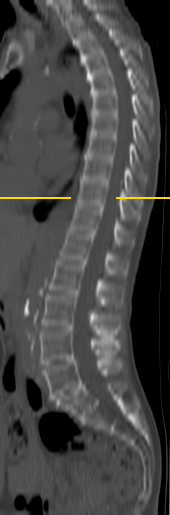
The yellow line on this side view shows where the following axial slice lies.
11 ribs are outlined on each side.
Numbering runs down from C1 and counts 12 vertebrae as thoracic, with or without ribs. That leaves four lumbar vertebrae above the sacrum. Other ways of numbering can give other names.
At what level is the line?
The slice is at T10.
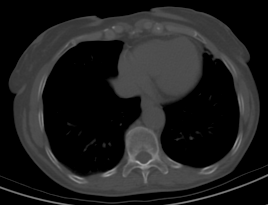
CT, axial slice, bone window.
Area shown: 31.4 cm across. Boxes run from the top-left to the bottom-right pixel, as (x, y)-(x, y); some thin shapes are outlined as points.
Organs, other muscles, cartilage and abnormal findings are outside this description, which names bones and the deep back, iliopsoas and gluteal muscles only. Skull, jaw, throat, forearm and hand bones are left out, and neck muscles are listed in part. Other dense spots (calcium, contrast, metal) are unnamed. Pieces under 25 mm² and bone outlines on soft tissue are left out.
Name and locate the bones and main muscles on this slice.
[{"structure": "part of T9", "location": "(142, 170)-(148, 182)"}, {"structure": "T10", "location": "(123, 127)-(167, 175)"}, {"structure": "left rib 6", "location": "(224, 59)-(235, 76)"}, {"structure": "left rib 7", "location": "(239, 96)-(243, 113)"}, {"structure": "left rib 8", "location": "(233, 135)-(240, 153)"}, {"structure": "left rib 9", "location": "(199, 165)-(216, 173)"}, {"structure": "left rib 10", "location": "(162, 156)-(180, 167)"}, {"structure": "right rib 6", "location": "(38, 76)-(45, 96)"}, {"structure": "right rib 7", "location": "(39, 112)-(43, 131)"}, {"structure": "right rib 8", "location": "(46, 149)-(59, 168)"}, {"structure": "right rib 9", "location": "(69, 175)-(87, 183)"}, {"structure": "right rib 10", "location": "(102, 168)-(116, 176)"}, {"structure": "left paraspinal muscles", "location": "(149, 170)-(192, 184)"}, {"structure": "right paraspinal muscles", "location": "(103, 172)-(141, 186)"}]